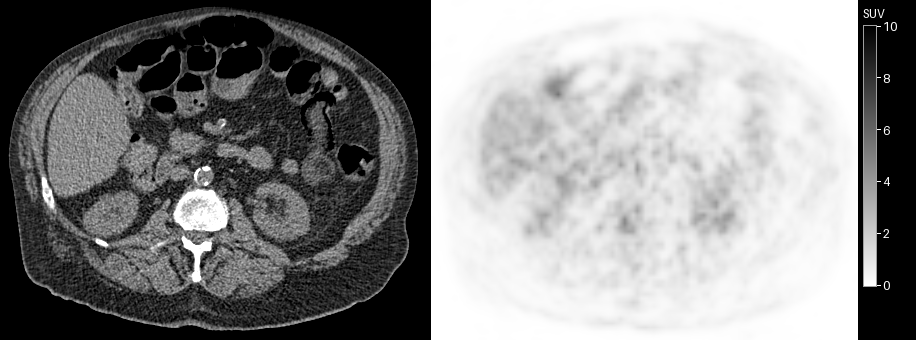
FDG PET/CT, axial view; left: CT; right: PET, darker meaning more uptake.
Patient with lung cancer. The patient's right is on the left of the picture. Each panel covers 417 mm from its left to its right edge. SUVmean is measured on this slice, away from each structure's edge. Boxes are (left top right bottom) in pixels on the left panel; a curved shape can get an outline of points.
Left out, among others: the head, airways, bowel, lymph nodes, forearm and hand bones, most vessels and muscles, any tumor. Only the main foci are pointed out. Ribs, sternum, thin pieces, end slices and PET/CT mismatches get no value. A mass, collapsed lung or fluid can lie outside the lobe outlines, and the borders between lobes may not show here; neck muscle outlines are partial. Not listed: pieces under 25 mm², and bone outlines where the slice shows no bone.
Abdominal level.
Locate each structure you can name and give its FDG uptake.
The left kidney is at (253 182 309 238), SUVmean 2.5. The right kidney is at (84 192 138 235), SUVmean 2.1. Liver (47 73 130 197): SUVmean 2.3. Pancreas (168 130 203 152): SUVmean 1.4. Aorta (195 166 214 185): SUVmean 2.2. Inferior vena cava at (170 166 189 180). Left deep back muscles, (204 250 278 295), SUVmean 0.9. Right deep back muscles, (107 249 190 292), SUVmean 0.8. Left psoas, (230 202 254 240), SUVmean 1.0. Right psoas, (145 204 169 235), SUVmean 0.8. Vertebra (177 192 223 231) and outline 182,238 195,246 200,246 202,243 210,244 210,249 201,252 198,263 200,278 197,282 193,280 195,255 190,249 185,248: SUVmean 2.4. Right ribs: (42 176 52 206) and (96 238 106 245).
Further areas of uptake in the abdomen or pelvis: (117 81 131 96); peak SUV 5.4 in this picture.